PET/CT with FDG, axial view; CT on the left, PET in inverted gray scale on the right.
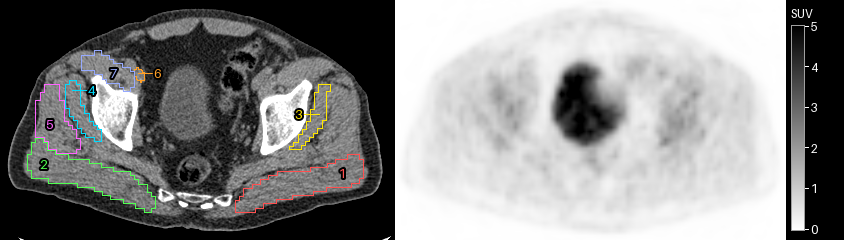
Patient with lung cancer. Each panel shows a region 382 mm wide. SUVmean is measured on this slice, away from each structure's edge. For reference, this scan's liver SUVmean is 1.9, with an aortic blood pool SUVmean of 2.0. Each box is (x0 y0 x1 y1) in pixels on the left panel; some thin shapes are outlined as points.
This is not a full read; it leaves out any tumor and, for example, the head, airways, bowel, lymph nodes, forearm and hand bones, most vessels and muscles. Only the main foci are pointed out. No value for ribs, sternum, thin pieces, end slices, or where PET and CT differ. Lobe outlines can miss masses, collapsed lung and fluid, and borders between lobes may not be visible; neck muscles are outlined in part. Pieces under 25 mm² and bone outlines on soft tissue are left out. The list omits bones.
Pelvis.
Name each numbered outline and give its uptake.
1: left gluteus maximus, mean SUV 0.6
2: right gluteus maximus, mean SUV 0.5
3: left gluteus minimus, mean SUV 1.0
4: right gluteus minimus, mean SUV 1.0
5: right gluteus medius, mean SUV 0.7
6: right iliac vein
7: right iliopsoas muscle, mean SUV 0.8
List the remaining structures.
Left iliac artery: (262 66 273 76)
Right iliac artery: (125 58 135 68)
Left iliac vein: (251 72 264 89)
Left gluteus medius: (285 88 359 166); mean SUV 0.8
Left iliopsoas muscle: (260 59 322 91); mean SUV 0.9
Further areas of uptake in the abdomen or pelvis: (162 71 214 140); peak above the display maximum of SUV 5.